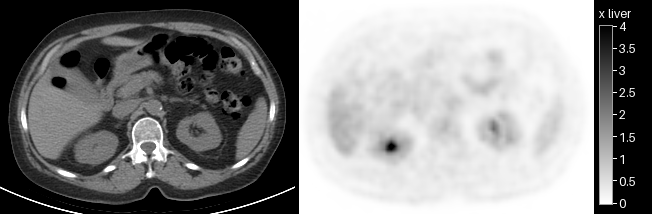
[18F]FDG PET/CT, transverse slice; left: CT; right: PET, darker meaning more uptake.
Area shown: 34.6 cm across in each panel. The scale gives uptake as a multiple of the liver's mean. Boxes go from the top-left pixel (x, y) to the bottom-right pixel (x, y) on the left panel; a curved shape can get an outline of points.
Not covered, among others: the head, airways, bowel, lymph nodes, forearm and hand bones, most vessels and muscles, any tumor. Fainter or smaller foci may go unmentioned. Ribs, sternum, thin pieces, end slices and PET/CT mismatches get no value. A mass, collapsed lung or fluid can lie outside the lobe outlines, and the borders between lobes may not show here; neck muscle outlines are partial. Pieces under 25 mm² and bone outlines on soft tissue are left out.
The slice passes through the abdomen.
[{"structure": "left adrenal", "location": "(169, 98) to (182, 102)"}, {"structure": "gallbladder", "location": "(51, 63) to (96, 98)", "uptake": "about 0.6 x liver"}, {"structure": "left kidney", "location": "(176, 112) to (221, 151)", "uptake": "about 1.0 x liver"}, {"structure": "right kidney", "location": "(75, 130) to (118, 164)", "uptake": "about 1.6 x liver"}, {"structure": "liver", "location": "(28, 70) to (101, 158) and (102, 37) to (141, 46)", "uptake": "here 0.9 times the whole liver's mean"}, {"structure": "pancreas", "location": "(117, 70) to (161, 97)"}, {"structure": "spleen", "location": "(237, 98) to (266, 158)", "uptake": "about 0.7 x liver"}, {"structure": "stomach with its contents", "location": "(116, 33) to (170, 74)", "uptake": "about 0.6 x liver"}, {"structure": "aorta", "location": "(146, 99) to (161, 112)"}, {"structure": "IVC", "location": "(112, 99) to (136, 116)", "uptake": "about 0.7 x liver"}, {"structure": "left paraspinal muscles", "location": "(156, 159) to (215, 188)", "uptake": "about 0.3 x liver"}, {"structure": "right paraspinal muscles", "location": "(89, 164) to (144, 190)", "uptake": "about 0.3 x liver"}, {"structure": "vertebrae (parts of two levels)", "location": "(124, 117) to (171, 163) and (138, 156) to (146, 162) and (153, 156) to (159, 159) and (146, 168) to (153, 177)", "uptake": "about 0.8 x liver"}, {"structure": "right ribs", "location": "(22, 110) to (26, 129) and (104, 166) to (115, 171) and (58, 170) to (75, 177)"}, {"structure": "left ribs", "location": "(270, 104) to (274, 119) and (233, 159) to (247, 168) and (186, 163) to (198, 169)"}]
On PET there is increased uptake at (193, 125) to (196, 130), in or next to the left kidney (up to 2.3 x liver). Increased uptake in or close to the right kidney lies at (85, 139) to (99, 152); peak above the display maximum of 4 x liver.